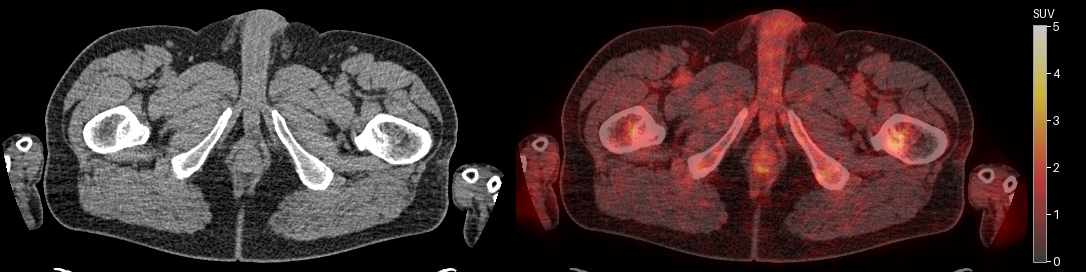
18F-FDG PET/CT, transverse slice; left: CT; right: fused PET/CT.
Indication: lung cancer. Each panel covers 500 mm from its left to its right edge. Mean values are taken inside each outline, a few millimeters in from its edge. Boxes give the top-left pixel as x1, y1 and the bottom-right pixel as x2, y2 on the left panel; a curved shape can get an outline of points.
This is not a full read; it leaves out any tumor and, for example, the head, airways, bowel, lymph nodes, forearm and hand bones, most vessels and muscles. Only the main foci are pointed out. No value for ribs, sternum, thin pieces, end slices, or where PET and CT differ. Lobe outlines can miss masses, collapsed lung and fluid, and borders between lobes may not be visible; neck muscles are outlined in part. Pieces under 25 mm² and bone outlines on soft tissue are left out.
Pelvic level.
| Structure | Location | Uptake |
|---|---|---|
| left gluteus maximus | x1=274 y1=171 x2=411 y2=237 | SUVmean 0.6 |
| right gluteus maximus | x1=83 y1=161 x2=208 y2=230 | SUVmean 0.6 |
| left iliopsoas | x1=361 y1=103 x2=377 y2=117 | - |
| left inferior pubic (ischiopubic) ramus and ischium | outline 272,109 283,118 297,144 330,169 333,174 323,190 309,188 301,180 291,154 275,130 | SUVmean 1.7 |
| right inferior pubic (ischiopubic) ramus and ischium | outline 228,108 231,114 227,124 202,164 188,176 177,177 172,158 199,145 | SUVmean 1.5 |
| left femur | x1=356 y1=114 x2=431 y2=164 | SUVmean 1.3 |
| right femur | x1=83 y1=106 x2=148 y2=153 | SUVmean 1.4 |